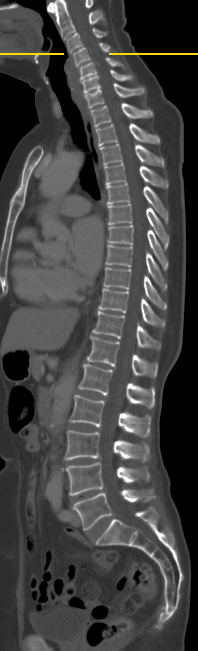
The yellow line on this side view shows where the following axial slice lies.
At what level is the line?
The slice is at C4.
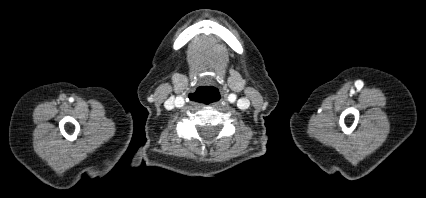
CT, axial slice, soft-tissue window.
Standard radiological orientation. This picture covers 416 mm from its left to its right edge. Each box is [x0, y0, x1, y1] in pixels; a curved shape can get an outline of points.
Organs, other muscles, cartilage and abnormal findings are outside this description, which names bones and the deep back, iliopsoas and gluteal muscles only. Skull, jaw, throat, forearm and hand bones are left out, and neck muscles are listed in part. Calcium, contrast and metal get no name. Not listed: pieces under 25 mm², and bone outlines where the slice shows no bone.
C4 vertebra: [177, 110, 234, 138]. Left humerus: [340, 107, 358, 134]. Right humerus: [59, 116, 79, 140].